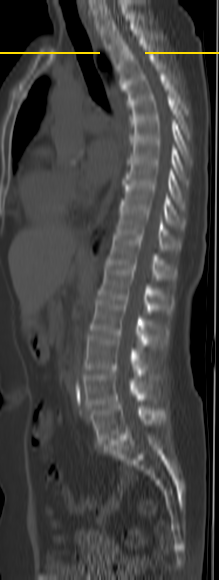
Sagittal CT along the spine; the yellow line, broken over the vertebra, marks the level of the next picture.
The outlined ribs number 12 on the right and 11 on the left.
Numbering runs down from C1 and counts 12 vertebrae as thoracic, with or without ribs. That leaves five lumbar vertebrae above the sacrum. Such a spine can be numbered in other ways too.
The line runs through the body of T3.
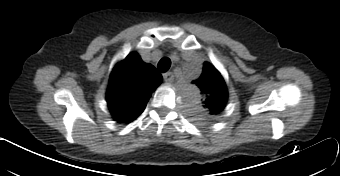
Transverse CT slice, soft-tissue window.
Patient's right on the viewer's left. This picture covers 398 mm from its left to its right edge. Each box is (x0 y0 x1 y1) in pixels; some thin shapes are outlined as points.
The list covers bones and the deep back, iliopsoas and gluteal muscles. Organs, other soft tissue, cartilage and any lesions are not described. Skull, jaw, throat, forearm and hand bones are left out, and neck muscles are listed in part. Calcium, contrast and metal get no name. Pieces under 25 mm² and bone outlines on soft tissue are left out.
[{"structure": "T3 vertebra", "location": "(152 87 174 107) and (152 115 175 133)"}, {"structure": "part of T4", "location": "(139 111 158 128) and (174 122 183 131) and (167 113 174 117)"}, {"structure": "sternum", "location": "(147 27 184 40)"}, {"structure": "left clavicle", "location": "(182 35 200 49)"}, {"structure": "right clavicle", "location": "(137 35 153 48)"}, {"structure": "left humerus", "location": "(277 84 301 107)"}, {"structure": "left scapula", "location": "(249 90 284 113) and (272 118 283 137)"}, {"structure": "right scapula", "location": "outline 60,89 69,90 89,118 78,117 73,121 71,141 67,139 63,122 67,108 59,104 54,96"}, {"structure": "left deep back muscles", "location": "(163 124 184 140)"}, {"structure": "right deep back muscles", "location": "(138 123 156 140)"}, {"structure": "right ribs", "location": "(109 47 128 70) and (100 101 106 112) and (120 107 148 134) and (106 122 114 128)"}, {"structure": "left ribs", "location": "(210 54 227 79) and (225 104 233 115) and (179 115 198 133) and (213 123 223 130)"}]